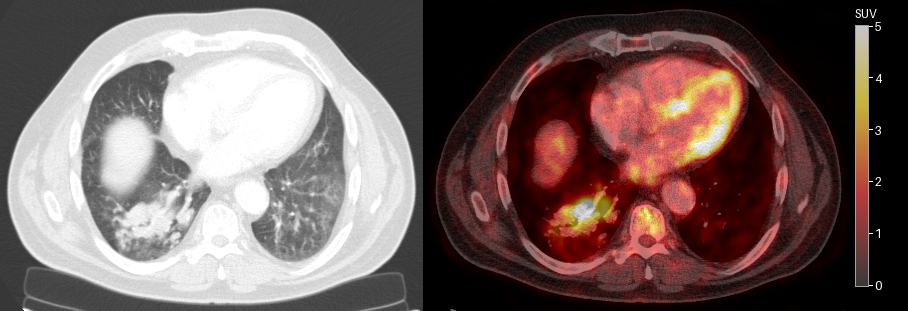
18F-FDG PET/CT, transverse slice (lung window); left: CT; right: fused PET/CT.
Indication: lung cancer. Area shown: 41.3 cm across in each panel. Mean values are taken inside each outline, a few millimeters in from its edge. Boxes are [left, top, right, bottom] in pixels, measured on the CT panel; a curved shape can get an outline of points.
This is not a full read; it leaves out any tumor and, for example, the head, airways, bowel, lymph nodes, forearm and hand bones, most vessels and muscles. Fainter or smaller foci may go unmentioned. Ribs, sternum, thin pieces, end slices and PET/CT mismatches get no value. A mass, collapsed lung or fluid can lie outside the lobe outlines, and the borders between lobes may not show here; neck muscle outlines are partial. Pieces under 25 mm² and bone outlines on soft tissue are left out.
Level of the lung bases and upper abdomen.
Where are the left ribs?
Outline 304,51 316,60 320,69 330,81 331,86 327,86 311,67 307,66 300,58 and [346, 105, 356, 146] and [349, 167, 359, 204] and outline 349,224 350,230 345,240 328,260 310,272 290,273 302,270 316,261.
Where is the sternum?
At [190, 34, 226, 53].
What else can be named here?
Right ventricle: [187, 56, 283, 110]; SUVmean 1.5
Left upper lobe: [294, 87, 343, 163]; SUVmean 0.5
Left atrium: [200, 130, 260, 176]; SUVmean 1.9
Liver: [112, 125, 145, 170]; SUVmean 2.4
Right ribs: outline 110,62 113,62 116,67 103,79 91,98 84,100 84,94 93,79 and [69, 122, 79, 155] and [70, 173, 83, 209] and outline 97,239 121,258 137,264 159,264 186,251 162,269 135,273 110,260 98,246
Left scapula: [372, 200, 378, 210]
Left ventricle: [226, 79, 306, 152]; SUVmean 2.3
Right atrium: [161, 85, 213, 150]; SUVmean 1.4
Right lower lobe: outline 152,137 157,137 172,156 188,165 188,177 181,184 168,178 161,183 163,186 150,193 138,192 124,215 112,218 118,221 115,236 122,249 138,260 145,260 146,256 138,249 143,239 144,247 155,257 154,260 135,261 113,249 93,220 81,183 81,145 105,139 101,180 119,193 136,184 145,170 152,154 and outline 204,186 209,187 208,196 179,242 180,233 175,232 172,227 188,225 194,212 191,207 189,208 193,194 and [152, 239, 170, 252]; SUVmean 0.6
Right scapula: [44, 192, 61, 220]; SUVmean 0.8
Myocardium: outline 284,68 302,71 310,77 316,90 316,104 297,143 283,155 264,158 261,153 282,142 300,118 306,104 306,87 296,78 283,78 265,91 253,109 246,112 227,110 261,77; SUVmean 3.7
Right middle lobe: [81, 60, 173, 144]; SUVmean 0.5
Aorta: [235, 181, 266, 213]; SUVmean 1.5
Left lower lobe: [252, 154, 345, 261]; SUVmean 0.7
Left deep back muscles: [226, 256, 269, 284]; SUVmean 0.8
Right deep back muscles: [170, 258, 216, 284]; SUVmean 0.7
Vertebrae (parts of two levels): [186, 205, 242, 263] and [218, 265, 223, 278]; SUVmean 2.6
Focal uptake in the lower chest or upper abdomen, right of the midline, at [144, 197, 176, 221]: peak above SUV 5, the top of the scale. There is a focus of increased uptake in the lower chest or upper abdomen, right of the midline (peak SUV 3.8 in this picture), at [174, 196, 181, 201].